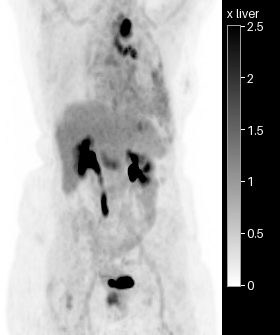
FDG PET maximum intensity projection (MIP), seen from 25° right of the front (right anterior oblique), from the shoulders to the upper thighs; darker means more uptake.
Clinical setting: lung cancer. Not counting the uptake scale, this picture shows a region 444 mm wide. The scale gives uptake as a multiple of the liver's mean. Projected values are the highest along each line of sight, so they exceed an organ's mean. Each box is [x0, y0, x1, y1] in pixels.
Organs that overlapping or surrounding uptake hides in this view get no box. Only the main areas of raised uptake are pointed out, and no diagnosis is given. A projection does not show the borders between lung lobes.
[{"structure": "liver", "location": "[55, 100, 159, 198]", "uptake": "projected value about 1.1 x the liver's mean"}, {"structure": "right kidney", "location": "[65, 135, 100, 188]", "uptake": "peak above 2.5 times the liver's mean, the top of the scale"}, {"structure": "left kidney", "location": "[120, 144, 159, 193]", "uptake": "peak above 2.5 times the liver's mean, the top of the scale"}, {"structure": "urinary bladder", "location": "[105, 274, 135, 290]", "uptake": "peak above 2.5 times the liver's mean, the top of the scale"}]
Focal uptake in the chest, left of the midline, at [112, 14, 132, 40]: peak above 2.5 times the liver's mean, the top of the scale. Focal uptake in the chest, left of the midline, at [122, 44, 138, 57]: peak above 2.5 times the liver's mean, the top of the scale. There is a focus of increased uptake in the chest, left of the midline (peak uptake 2.3 times the liver's mean), at [112, 32, 123, 55].
Further areas of uptake project over the abdomen or pelvis at [100, 192, 109, 215]; peak above 2.5 times the liver's mean, the top of the scale.